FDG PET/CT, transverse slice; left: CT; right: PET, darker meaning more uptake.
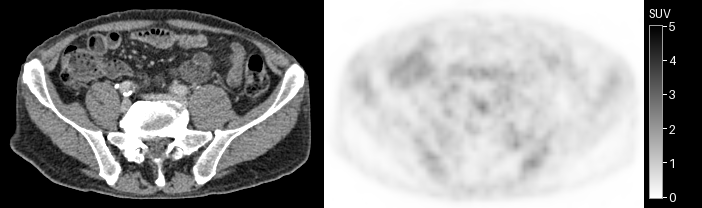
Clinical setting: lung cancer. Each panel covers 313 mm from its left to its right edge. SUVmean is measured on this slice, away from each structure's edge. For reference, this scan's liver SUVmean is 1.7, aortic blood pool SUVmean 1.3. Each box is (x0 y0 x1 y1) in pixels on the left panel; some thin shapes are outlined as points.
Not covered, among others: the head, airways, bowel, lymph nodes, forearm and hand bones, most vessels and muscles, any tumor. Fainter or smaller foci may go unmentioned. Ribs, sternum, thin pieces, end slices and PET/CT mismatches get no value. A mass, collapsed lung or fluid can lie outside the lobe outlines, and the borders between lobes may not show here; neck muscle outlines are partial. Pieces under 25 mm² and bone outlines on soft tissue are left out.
Pelvis.
Structures:
Left iliac artery: (171 84 190 94)
Right iliac artery: (120 81 136 95)
Left iliac vein: (164 93 186 105)
Right common iliac vein: (120 98 130 111)
Left deep back muscles: (166 164 191 191); SUVmean about 0.6
Right deep back muscles: (120 164 154 192); SUVmean about 0.5
Right gluteus maximus: (83 170 94 177)
Left gluteus medius: outline 295,96 300,100 296,120 277,142 247,162 228,168 221,166 223,156 240,136 270,120; SUVmean about 0.5
Right gluteus medius: outline 26,93 90,146 96,165 87,165 50,139 30,117 24,99; SUVmean about 0.5
Left iliopsoas: (189 86 277 126); SUVmean about 0.7
Right iliopsoas: (49 83 119 128); SUVmean about 0.7
Left ilium: outline 294,63 303,72 302,85 296,94 265,119 235,135 220,153 213,176 198,183 194,166 214,140 215,130 237,129 262,115 277,99 284,73; SUVmean about 1.2
Right ilium: outline 34,58 42,64 49,99 56,108 84,129 102,135 106,148 120,167 113,185 101,176 100,164 86,136 40,102 24,82 24,66; SUVmean about 1.1
Sacrum: (107 116 211 155); SUVmean about 1.1
Vertebra: (124 101 168 128) and (174 150 182 159) and (129 153 143 162)